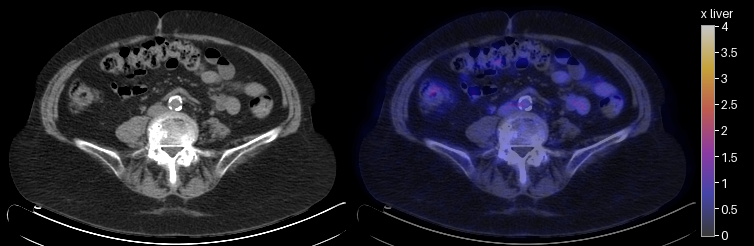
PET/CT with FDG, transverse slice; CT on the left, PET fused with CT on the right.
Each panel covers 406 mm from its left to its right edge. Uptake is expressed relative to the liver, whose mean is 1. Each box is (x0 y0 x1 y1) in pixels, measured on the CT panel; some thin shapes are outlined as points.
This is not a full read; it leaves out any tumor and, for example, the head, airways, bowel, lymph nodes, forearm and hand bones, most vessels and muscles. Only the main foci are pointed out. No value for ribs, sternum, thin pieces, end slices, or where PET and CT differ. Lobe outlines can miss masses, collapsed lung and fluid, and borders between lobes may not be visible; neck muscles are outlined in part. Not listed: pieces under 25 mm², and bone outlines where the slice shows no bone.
Lower abdomen, at the iliac crests.
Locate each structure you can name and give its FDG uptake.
On this slice:
- Aorta: (169 96 181 108)
- IVC: (148 104 164 115)
- Left paraspinal muscles: (179 167 215 197); about 0.4 x liver
- Right paraspinal muscles: (123 162 167 197); about 0.3 x liver
- Left psoas muscle: (207 119 227 139); about 0.3 x liver
- Right psoas muscle: (117 116 146 144); about 0.4 x liver
- Left iliac bone: outline 273,130 277,134 272,140 242,153 220,173 217,167 226,151; about 0.5 x liver
- Right iliac bone: outline 80,141 115,153 121,164 118,173 97,155 81,148
- Vertebrae (parts of two levels): outline 162,119 173,122 180,133 192,140 191,145 194,148 211,153 199,154 193,162 178,155 173,162 173,181 170,179 169,162 165,156 154,159 146,151 133,154 147,145 150,130 and (177 156 188 165) and (158 157 168 164); about 0.6 x liver